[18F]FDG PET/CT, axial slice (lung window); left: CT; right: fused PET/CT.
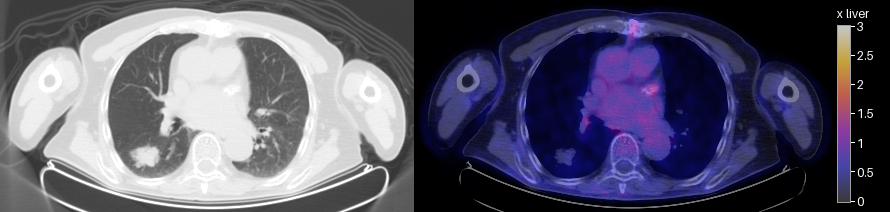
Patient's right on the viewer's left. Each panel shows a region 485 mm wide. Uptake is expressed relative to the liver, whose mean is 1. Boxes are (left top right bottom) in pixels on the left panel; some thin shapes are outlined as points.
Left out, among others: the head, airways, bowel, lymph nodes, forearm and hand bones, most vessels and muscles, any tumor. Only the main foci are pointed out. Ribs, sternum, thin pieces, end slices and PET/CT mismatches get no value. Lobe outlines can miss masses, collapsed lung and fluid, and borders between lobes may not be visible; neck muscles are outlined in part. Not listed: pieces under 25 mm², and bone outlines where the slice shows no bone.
Chest.
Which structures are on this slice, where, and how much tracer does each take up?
The left lower lobe is at (232 126 302 178), mean uptake 0.4 times the liver's. Right lower lobe, (118 125 195 177), mean uptake 0.4 times the liver's. Right middle lobe at (144 98 163 127) and (158 83 167 97). The left upper lobe is at (236 37 308 132), mean uptake 0.2 times the liver's. The right upper lobe is at (108 33 198 153), mean uptake 0.2 times the liver's. The left atrium is at (185 90 238 127), mean uptake 0.9 times the liver's. The aorta is at (178 47 209 80) and (223 133 252 160), mean uptake 0.8 times the liver's. Pulmonary artery, (213 50 238 77), mean uptake 0.9 times the liver's. Left deep back muscles, (209 181 245 193), mean uptake 0.5 times the liver's. The right deep back muscles are at (170 179 199 192). Left humerus (360 78 380 101): mean uptake 0.2 times the liver's. Right humerus, (39 65 61 91), mean uptake 0.2 times the liver's. The left scapula is at (288 175 301 188). The right scapula is at (99 158 117 182). Sternum at (200 19 227 36). Vertebrae (parts of two levels) (177 134 225 182) and (201 181 207 192): mean uptake 0.8 times the liver's. The right ribs are at (143 29 162 40) and (111 58 122 75) and (101 92 107 111) and (103 125 109 141) and (111 154 123 172) and (141 179 163 184). The left ribs are at (267 34 289 51) and (301 67 310 81) and (309 96 315 109) and (306 119 312 132) and (298 139 307 156) and (264 170 290 185).